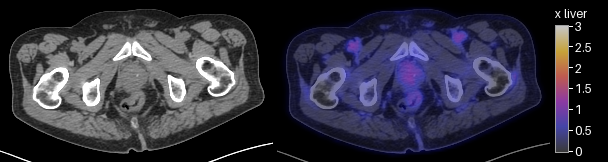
PET/CT with FDG, axial slice; CT on the left, PET fused with CT on the right.
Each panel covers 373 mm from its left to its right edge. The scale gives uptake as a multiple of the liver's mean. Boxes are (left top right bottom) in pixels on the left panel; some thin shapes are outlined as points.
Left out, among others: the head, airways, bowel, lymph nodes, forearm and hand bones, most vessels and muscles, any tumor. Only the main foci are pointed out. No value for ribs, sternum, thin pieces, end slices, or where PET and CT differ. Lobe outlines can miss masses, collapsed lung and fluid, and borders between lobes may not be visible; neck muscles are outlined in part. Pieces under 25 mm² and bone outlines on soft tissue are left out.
Pelvic level.
On this slice:
- Left gluteus maximus: outline 240,88 245,90 245,97 228,110 166,135 151,134 149,126 155,118 196,103 225,99; about 0.2 x liver
- Right gluteus maximus: (30 107 124 138); about 0.2 x liver
- Left iliopsoas muscle: (194 41 212 54); about 0.2 x liver
- Right iliopsoas muscle: (49 53 67 65); about 0.2 x liver
- Left ischium: (168 76 185 102); about 0.4 x liver
- Left body of the pubic bone: (133 41 150 60); about 0.6 x liver
- Right ischium: (82 79 99 105); about 0.3 x liver
- Right pubis: (113 42 131 60)
- Left femur: (195 56 234 96); about 0.2 x liver
- Right femur: (33 67 68 108); about 0.2 x liver